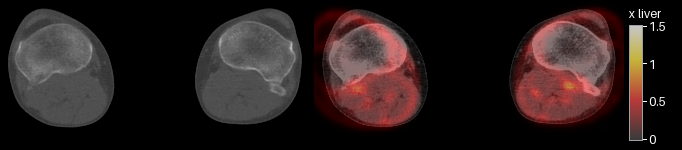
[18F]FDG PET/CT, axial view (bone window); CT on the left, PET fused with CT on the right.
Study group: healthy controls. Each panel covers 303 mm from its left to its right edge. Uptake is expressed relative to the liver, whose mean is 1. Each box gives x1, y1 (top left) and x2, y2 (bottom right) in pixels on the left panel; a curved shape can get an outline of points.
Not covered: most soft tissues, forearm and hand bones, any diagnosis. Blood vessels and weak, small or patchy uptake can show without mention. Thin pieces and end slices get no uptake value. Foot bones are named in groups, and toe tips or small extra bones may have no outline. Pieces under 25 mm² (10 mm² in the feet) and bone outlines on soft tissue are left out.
Level of the knees.
Left fibula at x1=267 y1=82 x2=285 y2=95. Left tibia x1=218 y1=21 x2=295 y2=83: mean uptake 0.1 times the liver's. Right tibia, x1=15 y1=24 x2=92 y2=84, mean uptake 0.2 times the liver's.